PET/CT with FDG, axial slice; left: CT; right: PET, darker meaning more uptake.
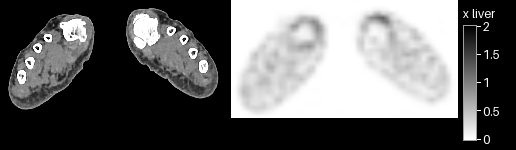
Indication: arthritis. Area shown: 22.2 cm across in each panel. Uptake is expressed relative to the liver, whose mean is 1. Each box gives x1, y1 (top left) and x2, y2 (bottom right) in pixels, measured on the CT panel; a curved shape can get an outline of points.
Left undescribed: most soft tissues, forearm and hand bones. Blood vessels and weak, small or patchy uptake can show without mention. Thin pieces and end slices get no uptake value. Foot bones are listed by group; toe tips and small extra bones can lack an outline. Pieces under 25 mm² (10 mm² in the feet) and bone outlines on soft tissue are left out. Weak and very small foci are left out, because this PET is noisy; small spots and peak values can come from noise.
The slice passes through the ankles or feet.
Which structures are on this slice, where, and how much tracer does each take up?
Left metatarsal bones x1=132 y1=12 x2=159 y2=47 and x1=198 y1=60 x2=208 y2=73 and x1=188 y1=48 x2=197 y2=57 and x1=166 y1=26 x2=176 y2=34 and x1=180 y1=35 x2=188 y2=44: mean uptake 0.2 times the liver's. The right metatarsal bones are at x1=60 y1=19 x2=87 y2=44 and x1=17 y1=57 x2=35 y2=84 and x1=34 y1=43 x2=41 y2=53 and x1=43 y1=34 x2=51 y2=42, mean uptake 0.3 times the liver's.